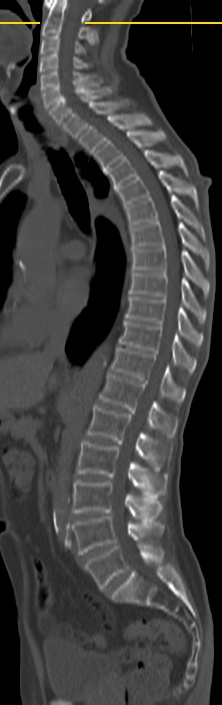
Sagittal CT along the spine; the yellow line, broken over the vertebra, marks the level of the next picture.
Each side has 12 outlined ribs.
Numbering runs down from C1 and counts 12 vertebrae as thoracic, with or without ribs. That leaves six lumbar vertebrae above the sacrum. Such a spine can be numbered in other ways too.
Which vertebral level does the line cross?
The line runs through the body of C2.
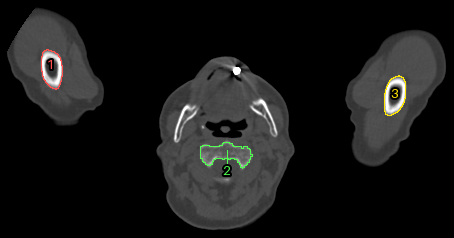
CT, axial slice, bone window.
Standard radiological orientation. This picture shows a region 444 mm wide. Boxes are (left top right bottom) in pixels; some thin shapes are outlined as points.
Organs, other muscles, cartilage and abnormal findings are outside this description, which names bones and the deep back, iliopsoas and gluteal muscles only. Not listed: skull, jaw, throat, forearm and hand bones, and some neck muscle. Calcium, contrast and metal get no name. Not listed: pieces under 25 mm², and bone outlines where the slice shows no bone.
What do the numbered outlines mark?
1: right humerus
2: C2
3: left humerus
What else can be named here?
Part of C1: (217 179 229 182)